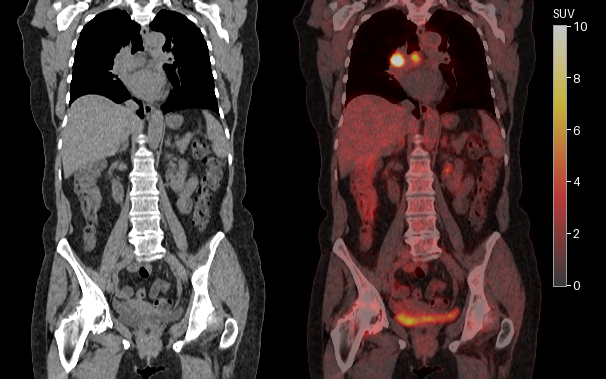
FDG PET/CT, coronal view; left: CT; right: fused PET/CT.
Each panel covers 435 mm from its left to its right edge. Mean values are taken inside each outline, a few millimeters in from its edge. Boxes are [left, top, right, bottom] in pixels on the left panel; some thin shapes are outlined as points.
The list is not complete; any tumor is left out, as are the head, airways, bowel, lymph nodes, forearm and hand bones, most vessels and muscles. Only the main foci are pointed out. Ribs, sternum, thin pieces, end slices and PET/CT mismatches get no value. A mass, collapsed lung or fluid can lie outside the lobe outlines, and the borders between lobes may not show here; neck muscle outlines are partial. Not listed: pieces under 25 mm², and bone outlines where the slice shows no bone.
The plane lies in the middle of the trunk.
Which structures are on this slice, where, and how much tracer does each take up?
Left adrenal gland: [164, 137, 170, 145]. Right adrenal gland at [119, 141, 127, 151]. The urinary bladder is at [114, 304, 143, 316], peak SUV 5.7 in this picture. Left kidney [169, 159, 186, 190] and [167, 154, 170, 157]: SUVmean 1.7. Liver, [61, 96, 129, 177] and [134, 120, 141, 128], SUVmean 2.0. Left lower lobe [162, 75, 218, 113]: SUVmean 0.4. Right lower lobe, [68, 84, 129, 104] and [134, 99, 142, 117], SUVmean 0.5. The right middle lobe is at [71, 68, 121, 89], SUVmean 0.4. The left upper lobe is at [150, 9, 210, 87], SUVmean 0.4. Right upper lobe [73, 9, 138, 72]: SUVmean 0.4. The pancreas is at [175, 137, 188, 153], SUVmean 1.2. The spleen is at [202, 111, 228, 157], SUVmean 1.6. Stomach, [166, 114, 182, 128], SUVmean 1.8. Left atrium, [128, 68, 161, 98], SUVmean 0.8. Aorta, [148, 111, 162, 149] and [147, 34, 163, 46], SUVmean 1.5. Right iliac artery: [114, 257, 130, 271]. Right external iliac artery: [106, 276, 110, 282]. Left iliac vein, [164, 251, 186, 280], SUVmean 1.2. Right iliac vein: [122, 246, 131, 258]. Right external iliac vein at [106, 281, 112, 292]. The inferior vena cava is at [120, 99, 138, 145]. Pulmonary artery, [119, 56, 144, 68] and [150, 51, 163, 59], overlapped by the focus. Left gluteus maximus at [223, 368, 229, 376]. Left gluteus medius [211, 238, 245, 316]: SUVmean 1.0. The right gluteus medius is at [45, 255, 66, 322], SUVmean 0.7. Left gluteus minimus at [210, 285, 222, 312]. Right gluteus minimus, [61, 263, 79, 314], SUVmean 0.6. The left psoas is at outline 160,180 166,200 184,235 184,252 175,247 167,232 164,212 160,205 160,191 158,188, SUVmean 0.8. The left iliopsoas is at [190, 244, 207, 269], SUVmean 0.8. Right iliopsoas outline 126,197 128,199 128,211 124,245 113,269 105,278 104,286 99,288 77,261 94,270 99,269 103,260 103,251 118,220: SUVmean 0.9. Left ilium, acetabulum and ischium outline 219,231 223,235 210,259 206,276 206,292 210,300 210,307 213,309 208,313 209,318 205,327 196,337 187,340 185,339 185,334 195,295 192,276 199,266 205,264 209,256 211,240: SUVmean 1.4. Left inferior pubic (ischiopubic) ramus and ischium at [172, 341, 182, 352]. Right ilium and acetabulum, outline 61,238 65,238 74,260 104,296 111,327 106,327 105,329 101,327 106,320 102,312 94,307 81,305 80,300 83,297 83,293 77,274 67,259 56,250, SUVmean 1.5. Right inferior pubic (ischiopubic) ramus at [122, 340, 128, 348]. Sacrum: [146, 255, 160, 260]. The left clavicle is at [194, 0, 200, 1]. Right clavicle: [76, 0, 89, 1]. Left femur [220, 319, 237, 348] and [207, 313, 214, 324]: SUVmean 0.4. Right femur [55, 304, 102, 370]: SUVmean 1.0. Right humerus: [54, 2, 61, 12]. Left scapula outline 196,2 216,4 220,25 226,32 227,40 219,37 211,21 197,10: SUVmean 0.9. Right scapula [57, 2, 87, 31]: SUVmean 0.8. The vertebrae (parts of 8 levels) are at [120, 0, 165, 16] and [134, 17, 148, 23] and [136, 146, 149, 155] and [130, 158, 155, 175] and [130, 178, 157, 194] and [129, 197, 158, 215] and [129, 216, 162, 235] and [129, 235, 163, 254], SUVmean 2.1. Right ribs at [109, 0, 120, 7] and [85, 15, 93, 22] and [76, 26, 81, 33] and [72, 41, 75, 50] and [68, 58, 72, 67] and [67, 75, 71, 82] and [66, 94, 69, 104] and [62, 116, 66, 125] and [59, 139, 60, 147] and [59, 171, 60, 179]. Left ribs: [165, 0, 170, 5] and [152, 13, 154, 18] and [187, 17, 196, 22] and [202, 28, 205, 35] and [207, 41, 210, 50] and [210, 56, 214, 65] and [213, 71, 215, 78] and [215, 88, 217, 97] and [218, 107, 222, 117] and [225, 128, 228, 138] and [229, 154, 231, 162].
On PET there is increased uptake at [169, 167, 172, 172], in or next to the left kidney (peak SUV 5.0 in this picture).
Focal uptake in the chest, right of the midline, next to the right upper lobe and the pulmonary artery, at [113, 51, 128, 67]: peak above SUV 10, the top of the scale. Focal uptake at the edge of the pulmonary artery, at [133, 53, 143, 63]: peak SUV 7.5 in this picture.
There is also increased uptake at [120, 311, 178, 325] (peak SUV 7.4 in this picture).